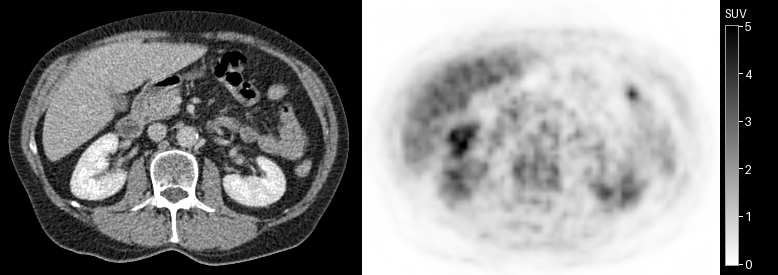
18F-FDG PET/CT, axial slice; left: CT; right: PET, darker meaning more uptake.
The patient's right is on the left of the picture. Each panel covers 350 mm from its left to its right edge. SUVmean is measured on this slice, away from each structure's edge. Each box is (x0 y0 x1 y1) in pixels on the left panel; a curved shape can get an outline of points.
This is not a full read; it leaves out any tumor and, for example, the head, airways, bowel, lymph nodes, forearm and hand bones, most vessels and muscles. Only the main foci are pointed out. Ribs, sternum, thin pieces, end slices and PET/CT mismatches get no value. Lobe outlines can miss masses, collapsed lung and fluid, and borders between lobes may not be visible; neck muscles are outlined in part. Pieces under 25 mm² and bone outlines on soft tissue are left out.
Abdomen.
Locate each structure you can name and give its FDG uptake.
Structures:
- Gallbladder: (112 95 126 109)
- Left kidney: (222 156 285 206); SUVmean 2.4, similar to the liver
- Right kidney: (70 133 126 200); SUVmean 2.7, above the liver
- Liver: (42 40 205 160); SUVmean 2.2
- Pancreas: (144 89 178 120); SUVmean 1.6, below the liver
- Stomach: (149 72 201 92); SUVmean 0.4, well below the liver
- Aorta: (176 125 197 146); SUVmean 1.7, below the liver
- Inferior vena cava: (147 122 166 140); SUVmean 1.5, below the liver
- Left deep back muscles: (179 212 251 248); SUVmean 0.8
- Right deep back muscles: (96 210 169 243); SUVmean 0.8
- Left psoas: (201 161 221 203); SUVmean 0.9
- Right psoas: (127 159 145 200); SUVmean 1.1
- Vertebra: outline 169,150 180,150 194,156 197,164 194,197 212,210 206,211 197,204 176,209 177,241 172,240 169,208 147,203 135,209 155,197 150,165 158,153; SUVmean 2.4
Increased uptake in or close to the right kidney lies at (88 130 109 154); peak above SUV 5, the top of the scale.